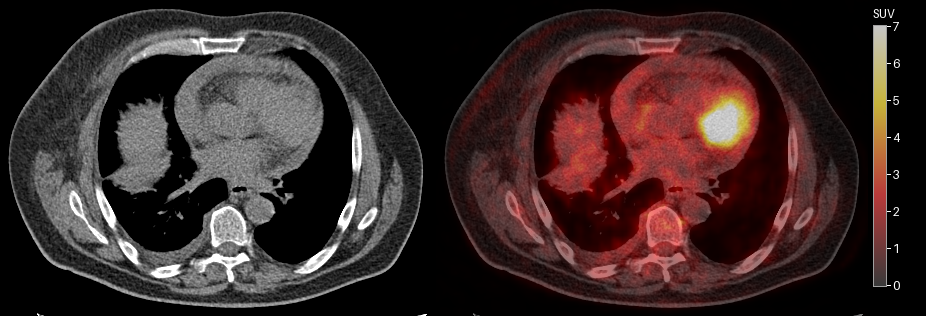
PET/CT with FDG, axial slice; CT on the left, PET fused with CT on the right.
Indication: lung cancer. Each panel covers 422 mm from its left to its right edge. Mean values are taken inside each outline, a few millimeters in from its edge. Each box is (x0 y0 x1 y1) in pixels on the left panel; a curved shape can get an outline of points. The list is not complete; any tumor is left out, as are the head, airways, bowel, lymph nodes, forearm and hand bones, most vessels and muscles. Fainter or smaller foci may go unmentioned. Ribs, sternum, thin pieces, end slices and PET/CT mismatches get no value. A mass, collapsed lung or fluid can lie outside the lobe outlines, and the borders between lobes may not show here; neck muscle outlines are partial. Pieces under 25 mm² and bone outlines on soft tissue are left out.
Level of the lung bases and upper abdomen.
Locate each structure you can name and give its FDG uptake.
Liver (116 110 167 187): SUVmean 2.2. The left lower lobe is at (254 176 350 262), SUVmean 0.5. Right lower lobe, (103 159 226 249) and (165 202 171 208), SUVmean 0.7. Right middle lobe, outline 159,56 210,57 197,66 172,95 172,115 187,151 177,155 171,148 173,141 165,94 157,91 155,97 142,93 141,98 129,101 113,121 111,141 118,160 110,171 111,176 105,178 100,173 99,133 108,97 116,82 130,68, SUVmean 0.5. Left upper lobe (285 51 352 181): SUVmean 0.6. The myocardium is at (253 84 316 155), SUVmean 3.8. Left atrium, (204 139 267 181), SUVmean 1.9. Right atrium (174 76 207 138): SUVmean 2.1. The left ventricle is at (277 102 298 132). Right ventricle (225 74 279 110): SUVmean 1.5. Aorta, (205 102 243 135) and (245 194 275 224), SUVmean 1.7. Left deep back muscles (236 265 276 284): SUVmean 1.0. Right deep back muscles, (184 265 224 286), SUVmean 1.1. The left scapula is at (358 208 376 229). The right scapula is at outline 73,191 80,200 88,223 105,238 106,242 101,241 71,208 69,195. Sternum: (200 37 242 53). The vertebrae (parts of two levels) are at (211 207 245 246) and (195 253 248 272) and (226 270 233 281), SUVmean 2.3. Right ribs: (97 190 115 227) and (120 242 138 263) and (152 265 179 277). Left ribs: (353 128 360 172) and (337 201 355 230) and outline 331,247 335,247 335,249 320,266 310,272 296,272 317,253.
There is a focus of increased uptake in the chest, right of the midline, next to the spine and the right lower lobe (peak SUV 3.1 in this picture), at (207 209 216 217). At the edge of a vertebra, degenerative change or muscle can take up FDG; infection, inflammation or a tumor can look the same.